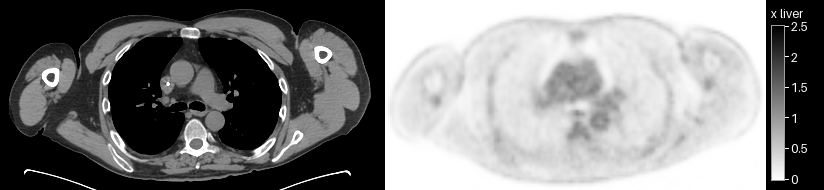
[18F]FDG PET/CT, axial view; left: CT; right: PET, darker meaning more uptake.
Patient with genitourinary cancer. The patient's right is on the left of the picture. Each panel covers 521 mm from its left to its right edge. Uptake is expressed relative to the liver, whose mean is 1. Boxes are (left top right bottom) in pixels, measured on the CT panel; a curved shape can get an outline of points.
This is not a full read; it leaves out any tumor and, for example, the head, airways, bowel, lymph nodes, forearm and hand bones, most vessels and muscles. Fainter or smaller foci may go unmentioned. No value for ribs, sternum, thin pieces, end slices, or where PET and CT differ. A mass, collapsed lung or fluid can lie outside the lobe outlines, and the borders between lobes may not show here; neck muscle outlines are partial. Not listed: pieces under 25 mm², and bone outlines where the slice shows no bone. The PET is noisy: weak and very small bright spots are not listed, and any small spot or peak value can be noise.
The slice passes through the chest.
| Structure | Location | Uptake |
|---|---|---|
| left lower lobe | (218 113 272 149) | mean uptake 0.3 times the liver's |
| right lower lobe | (127 113 183 153) | mean uptake 0.3 times the liver's |
| left upper lobe | (199 38 280 126) | mean uptake 0.3 times the liver's |
| right upper lobe | (109 38 181 141) | mean uptake 0.3 times the liver's |
| aorta | (170 61 192 84) and (204 111 224 130) | mean uptake 1.1 times the liver's |
| pulmonary artery | (187 67 229 111) | mean uptake 1.0 times the liver's |
| left deep back muscles | (201 153 227 165) | mean uptake 0.4 times the liver's |
| right deep back muscles | (168 155 193 167) | mean uptake 0.4 times the liver's |
| left humerus | (314 46 331 62) | mean uptake 0.4 times the liver's |
| right humerus | (42 68 59 86) | mean uptake 0.2 times the liver's |
| left scapula | outline 297,130 302,133 301,138 296,143 290,145 276,160 273,160 290,142 | - |
| right scapula | outline 110,145 115,152 130,166 132,169 131,171 124,169 118,164 113,157 109,147 | - |
| sternum | (181 28 199 37) | - |
| vertebra | (181 119 217 156) | mean uptake 1.0 times the liver's |
| right ribs | (116 44 129 59) and (103 70 110 83) and (102 98 109 112) and outline 111,130 113,130 120,137 123,143 123,148 127,154 134,158 127,155 116,145 111,136 | - |
| left ribs | (258 49 272 68) and (278 78 286 92) and (280 105 285 120) and (209 134 213 140) and outline 274,137 274,142 269,149 257,157 252,157 255,154 255,150 262,146 266,141 | - |